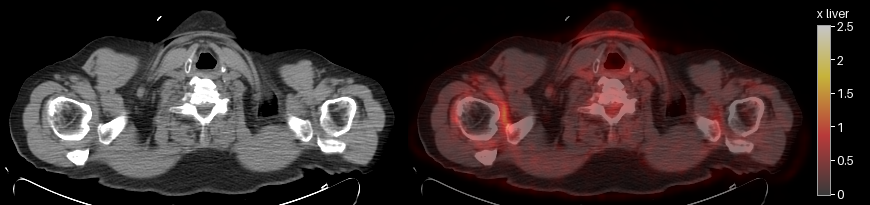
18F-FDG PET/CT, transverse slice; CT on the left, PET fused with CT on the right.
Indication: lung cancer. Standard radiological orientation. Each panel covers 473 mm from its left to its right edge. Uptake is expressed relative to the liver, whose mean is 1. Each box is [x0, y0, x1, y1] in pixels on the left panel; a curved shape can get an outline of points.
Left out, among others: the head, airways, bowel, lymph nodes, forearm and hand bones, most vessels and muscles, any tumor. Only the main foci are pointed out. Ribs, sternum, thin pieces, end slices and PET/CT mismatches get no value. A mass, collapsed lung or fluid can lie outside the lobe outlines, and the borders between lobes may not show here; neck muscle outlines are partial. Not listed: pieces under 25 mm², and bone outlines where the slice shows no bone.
Lower neck.
[{"structure": "left deep back muscles (part)", "location": "[210, 117, 232, 143]", "uptake": "mean uptake 0.4 times the liver's"}, {"structure": "right deep back muscles (part)", "location": "[170, 119, 195, 145]", "uptake": "mean uptake 0.3 times the liver's"}, {"structure": "left clavicle", "location": "[289, 118, 312, 140]", "uptake": "mean uptake 0.5 times the liver's"}, {"structure": "right clavicle", "location": "[98, 116, 124, 143]", "uptake": "mean uptake 0.6 times the liver's"}, {"structure": "left humerus", "location": "[320, 97, 355, 137]", "uptake": "mean uptake 0.2 times the liver's"}, {"structure": "right humerus", "location": "[48, 96, 91, 140]", "uptake": "mean uptake 0.2 times the liver's"}, {"structure": "left scapula", "location": "[316, 132, 344, 151]", "uptake": "mean uptake 0.3 times the liver's"}, {"structure": "right scapula", "location": "[67, 148, 87, 163]", "uptake": "mean uptake 0.3 times the liver's"}, {"structure": "cervical vertebrae (parts of three levels)", "location": "[195, 78, 214, 88] and [190, 79, 195, 83] and outline 197,84 215,91 219,99 228,100 225,111 216,112 203,124 190,112 204,119 216,104 209,101 192,102 190,95 183,99 185,93 194,92 and [170, 105, 195, 113]", "uptake": "mean uptake 0.5 times the liver's"}]